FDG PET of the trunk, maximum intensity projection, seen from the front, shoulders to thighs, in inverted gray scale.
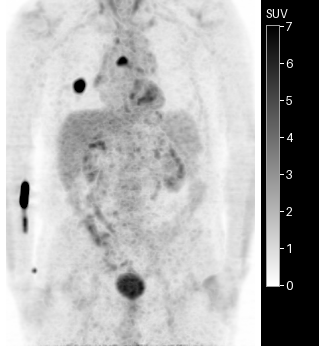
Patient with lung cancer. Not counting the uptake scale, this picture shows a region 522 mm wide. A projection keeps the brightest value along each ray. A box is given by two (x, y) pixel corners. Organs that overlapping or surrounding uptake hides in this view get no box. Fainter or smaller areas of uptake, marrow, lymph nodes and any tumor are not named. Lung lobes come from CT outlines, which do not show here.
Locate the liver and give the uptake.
At (54, 107)-(144, 195); projected value about SUV 2.6.
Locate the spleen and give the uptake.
At (155, 108)-(204, 157); projected value about SUV 1.9.
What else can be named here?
Urinary bladder: (112, 272)-(147, 304); peak SUV 6.7 in this picture
Heart: (97, 71)-(167, 114); peak SUV 5.2 in this picture
Right kidney: (75, 131)-(109, 186); peak SUV 5.4 in this picture
Left kidney: (148, 129)-(188, 192); peak SUV 4.3 in this picture
An area of increased uptake lies at the level of the abdomen, 21 cm right of the midline, covering (18, 180)-(28, 211); peak over SUV 7, where the scale ends. Focal uptake in the right lung field, in or next to the right middle lobe, at (71, 77)-(86, 94): peak over SUV 7, where the scale ends. There is a focus of increased uptake in the chest, near the midline (peak over SUV 7, where the scale ends), at (115, 55)-(133, 70). There is a focus of increased uptake in or next to an elbow, forearm or hand (peak SUV 6.3 in this picture), at (22, 215)-(27, 232). Focal uptake in the lower neck or upper chest, left of the midline, at (131, 0)-(141, 13): peak SUV 4.1 in this picture. There is a focus of increased uptake in the chest, right of the midline (peak SUV 4.0 in this picture), at (114, 36)-(119, 43).